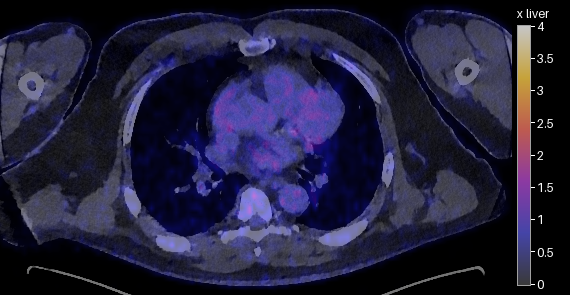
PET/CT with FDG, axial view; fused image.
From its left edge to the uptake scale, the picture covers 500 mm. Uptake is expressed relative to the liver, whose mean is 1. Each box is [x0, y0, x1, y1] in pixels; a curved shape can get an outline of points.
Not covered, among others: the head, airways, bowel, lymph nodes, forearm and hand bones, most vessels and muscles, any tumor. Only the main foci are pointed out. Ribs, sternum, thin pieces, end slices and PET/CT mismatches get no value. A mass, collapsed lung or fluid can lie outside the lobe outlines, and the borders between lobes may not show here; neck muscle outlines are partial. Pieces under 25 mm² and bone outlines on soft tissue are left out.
Chest.
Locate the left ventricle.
At [315, 109, 325, 123].
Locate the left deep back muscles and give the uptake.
At [263, 237, 307, 259]; mean uptake 0.2 times the liver's.
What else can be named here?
Sternum: [240, 38, 268, 55]
Right middle lobe: [130, 71, 223, 168]; mean uptake 0.2 times the liver's
Vertebrae (parts of two levels): [236, 189, 272, 220] and [233, 226, 278, 242] and [222, 234, 228, 240] and [255, 249, 260, 256]; mean uptake 0.8 times the liver's
Myocardium: [288, 90, 344, 145]; mean uptake 1.0 times the liver's
Aorta: [229, 95, 271, 133] and [279, 185, 309, 213]; mean uptake 0.9 times the liver's
Right atrium: [212, 86, 234, 129]; mean uptake 1.1 times the liver's
Left lower lobe: [298, 177, 378, 230]; mean uptake 0.3 times the liver's
Left atrium: [255, 150, 274, 165]
Left ribs: outline 334,53 367,76 379,96 379,102 372,99 368,90 353,72 335,59 and [381, 153, 393, 186] and [292, 221, 365, 245]
Right ribs: outline 146,84 134,116 130,140 123,145 127,113 141,87 and [124, 189, 139, 216] and [157, 237, 204, 251]
Right deep back muscles: [203, 238, 253, 263]; mean uptake 0.3 times the liver's
Right lower lobe: [130, 154, 248, 236]; mean uptake 0.3 times the liver's
Right humerus: [17, 71, 43, 98]; mean uptake 0.3 times the liver's
Left humerus: [456, 57, 479, 84]; mean uptake 0.2 times the liver's
Right ventricle: [251, 64, 313, 114]; mean uptake 0.8 times the liver's
Left upper lobe: [305, 57, 384, 182]; mean uptake 0.3 times the liver's
Right upper lobe: [170, 56, 244, 79]